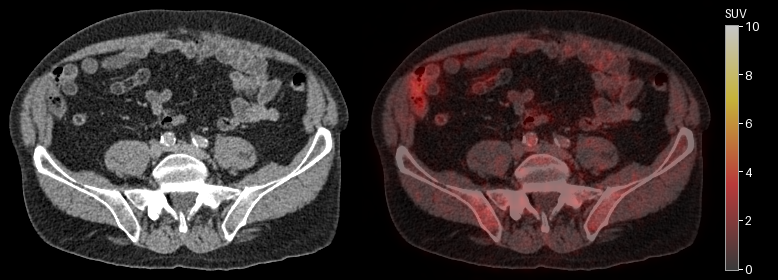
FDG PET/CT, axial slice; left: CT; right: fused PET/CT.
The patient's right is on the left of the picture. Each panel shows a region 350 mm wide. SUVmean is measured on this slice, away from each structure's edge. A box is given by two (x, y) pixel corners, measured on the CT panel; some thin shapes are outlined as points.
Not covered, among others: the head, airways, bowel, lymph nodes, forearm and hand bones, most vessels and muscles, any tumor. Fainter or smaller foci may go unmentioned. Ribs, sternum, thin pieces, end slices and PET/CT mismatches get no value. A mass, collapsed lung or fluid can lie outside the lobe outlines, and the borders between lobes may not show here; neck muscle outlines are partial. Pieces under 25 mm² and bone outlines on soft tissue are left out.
Pelvis.
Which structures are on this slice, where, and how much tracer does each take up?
| Structure | Location | Uptake |
|---|---|---|
| left common iliac artery | (191, 135)-(209, 147) | - |
| right common iliac artery | (161, 131)-(175, 144) | - |
| left iliac vein | (168, 142)-(207, 160) | - |
| right common iliac vein | (148, 142)-(163, 158) | - |
| left deep back muscles | (190, 216)-(220, 251) | SUVmean about 0.7 |
| right deep back muscles | (144, 216)-(178, 251) | SUVmean about 0.8 |
| right gluteus maximus | (107, 235)-(121, 243) | - |
| left gluteus medius | outline (325, 156) (330, 158) (329, 170) (320, 189) (309, 201) (273, 220) (254, 221) (251, 218) (257, 205) (271, 193) (300, 178) | SUVmean about 0.9 |
| right gluteus medius | (37, 175)-(113, 223) | SUVmean about 0.8 |
| left psoas | (213, 138)-(253, 167) | SUVmean about 0.9 |
| left iliacus | outline (308, 138) (309, 147) (297, 166) (260, 183) (244, 183) (245, 176) (265, 165) (289, 161) | SUVmean about 0.9 |
| right psoas | (107, 142)-(147, 174) | SUVmean about 0.8 |
| right iliacus | (74, 171)-(110, 186) | - |
| left ilium | outline (319, 127) (329, 131) (330, 149) (300, 174) (265, 192) (250, 208) (246, 221) (236, 230) (232, 240) (228, 241) (222, 224) (245, 187) (264, 185) (290, 173) (307, 155) | SUVmean about 1.7 |
| right ilium | outline (37, 145) (43, 145) (50, 158) (76, 181) (118, 191) (140, 225) (138, 240) (128, 237) (106, 204) (40, 172) (34, 161) | SUVmean about 1.7 |
| sacrum | (125, 176)-(240, 218) | SUVmean about 1.5 |
| vertebra | (153, 155)-(204, 177) and (181, 215)-(186, 230) | SUVmean about 1.7 |